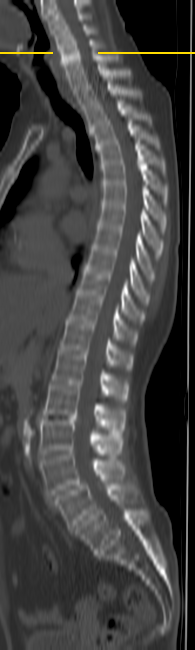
The yellow line on this side view shows where the following axial slice lies.
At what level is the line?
The line runs through the body of C5.
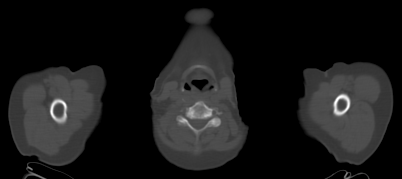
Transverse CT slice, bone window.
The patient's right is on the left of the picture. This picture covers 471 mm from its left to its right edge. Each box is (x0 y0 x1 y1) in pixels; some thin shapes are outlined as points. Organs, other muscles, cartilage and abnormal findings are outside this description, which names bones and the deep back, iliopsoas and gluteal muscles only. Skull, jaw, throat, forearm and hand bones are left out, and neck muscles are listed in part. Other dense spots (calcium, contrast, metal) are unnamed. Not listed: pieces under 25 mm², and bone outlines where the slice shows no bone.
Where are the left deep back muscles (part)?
At (203 131 217 144).
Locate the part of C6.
At (176 116 193 130) and (210 118 218 121).
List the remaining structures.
Right deep back muscles (part): (173 132 189 144)
Right humerus: (50 98 67 124)
C5 vertebra: (180 102 220 118)
Left humerus: (333 93 350 116)